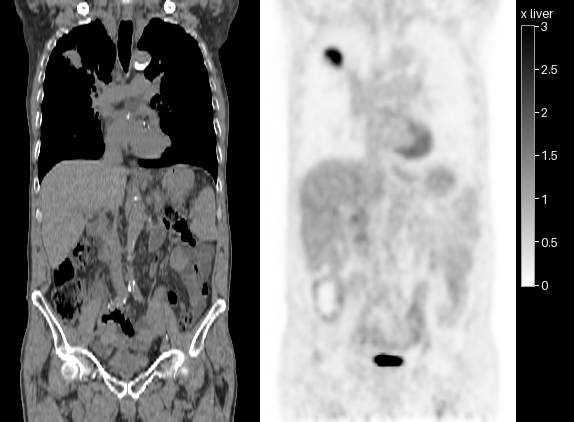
FDG PET/CT, coronal view; left: CT; right: PET, darker meaning more uptake.
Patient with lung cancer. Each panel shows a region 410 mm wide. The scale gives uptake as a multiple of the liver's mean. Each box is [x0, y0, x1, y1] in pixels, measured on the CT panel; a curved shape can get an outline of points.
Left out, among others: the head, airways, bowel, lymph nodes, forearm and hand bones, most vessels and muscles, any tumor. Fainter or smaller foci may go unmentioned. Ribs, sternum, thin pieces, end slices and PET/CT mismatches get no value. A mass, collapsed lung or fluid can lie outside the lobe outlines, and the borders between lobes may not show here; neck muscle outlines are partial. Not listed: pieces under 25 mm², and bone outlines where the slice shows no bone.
The plane lies in the middle of the trunk.
Bladder, [109, 353, 147, 374], peak above the display maximum of 3 x liver. The liver is at [41, 159, 128, 268], here 1.0 times the whole liver's mean. The lower lobe of the left lung is at [138, 119, 217, 180], about 0.2 x liver. The lower lobe of the right lung is at [38, 113, 104, 180], about 0.2 x liver. The middle lobe of the right lung is at [59, 106, 99, 127], about 0.3 x liver. Upper lobe of the left lung [138, 19, 211, 137]: about 0.2 x liver. Upper lobe of the right lung [42, 22, 115, 115]: about 0.2 x liver. The pancreas is at [151, 191, 166, 212], about 0.5 x liver. Spleen [191, 188, 215, 240]: about 0.7 x liver. The stomach with its contents is at [155, 163, 194, 199] and [139, 172, 153, 183], about 0.9 x liver. Heart muscle at outline 151,122 157,122 159,127 168,134 171,143 167,152 164,155 159,155 158,158 140,158 139,155 135,155 133,152 133,147 136,147 137,150 142,150 143,153 155,153 162,146 162,138 158,137 158,134 148,127. Left atrium [110, 113, 145, 146]: about 0.7 x liver. Right atrium at [104, 134, 117, 149]. The left ventricle is at [137, 128, 161, 152], about 1.1 x liver. The aorta is at [127, 197, 145, 252] and [132, 53, 150, 65], about 0.8 x liver. The left common iliac artery is at [132, 288, 142, 302]. Left iliac artery at [163, 334, 167, 340]. Right iliac artery: outline 127,288 130,288 130,290 128,291 126,299 122,305 113,305 112,308 108,308 108,303 110,303 111,300 114,300 115,297 120,297 121,294 124,294 and [94, 328, 97, 333]. The left external iliac vein is at [161, 341, 168, 352]. The right iliac vein is at [88, 334, 93, 346]. The IVC is at [109, 203, 120, 271] and [102, 147, 121, 168], about 0.8 x liver. Pulmonary artery, [98, 78, 148, 102], about 0.7 x liver. The left gluteus medius is at [216, 328, 229, 358], about 0.2 x liver. Right gluteus medius [24, 322, 38, 362]: about 0.3 x liver. Left gluteus minimus, [206, 322, 220, 362], about 0.2 x liver. Right gluteus minimus, [37, 309, 49, 358], about 0.3 x liver. Left iliopsoas muscle, [165, 306, 198, 349] and [186, 375, 202, 393], about 0.3 x liver. Right iliopsoas muscle, [56, 294, 99, 346] and [51, 381, 67, 396], about 0.3 x liver. Left pelvic bone, outline 169,350 180,350 183,353 182,362 177,366 173,377 170,374 166,374 165,377 159,377 158,374 154,374 145,384 144,390 138,394 137,399 133,399 128,393 129,381 134,381 135,378 139,378 140,375 148,372 151,366 157,362 159,356 162,353 168,353, about 0.3 x liver. The left iliac bone is at outline 219,300 224,300 223,312 219,312 207,328 202,349 196,355 190,355 189,350 195,334 207,318 208,313 211,312 212,306 216,306, about 0.2 x liver. The right iliac bone, acetabulum and pubis are at outline 34,291 39,291 49,312 63,331 68,346 81,347 87,353 91,353 104,372 107,372 116,381 123,381 126,384 126,393 120,399 116,393 110,390 101,374 96,374 95,377 89,377 88,374 85,377 80,377 78,369 58,355 48,319 45,318 39,306 31,299 31,294, about 0.4 x liver. Left clavicle at [165, 3, 174, 12]. Right clavicle: [78, 3, 88, 15]. Left femur: [179, 366, 187, 374]. The right femur is at [61, 363, 77, 380]. The right ribs are at [79, 19, 90, 24] and [58, 31, 67, 37] and [48, 41, 55, 49] and [41, 59, 47, 65] and [38, 72, 44, 80] and [37, 91, 42, 99] and [36, 113, 41, 127] and [34, 141, 39, 158] and [34, 178, 38, 193] and [37, 209, 39, 215]. The left ribs are at [165, 19, 176, 24] and [199, 44, 205, 52] and [205, 63, 210, 68] and [210, 81, 215, 90] and [212, 100, 218, 108] and [214, 119, 220, 133] and [217, 147, 221, 162] and [217, 178, 221, 190].
On PET there is increased uptake at [114, 353, 142, 365], in or next to the bladder (peak above the display maximum of 3 x liver).
Focal uptake in the right lung field, in or next to the upper lobe of the right lung, at [64, 47, 82, 68]: peak above the display maximum of 3 x liver.